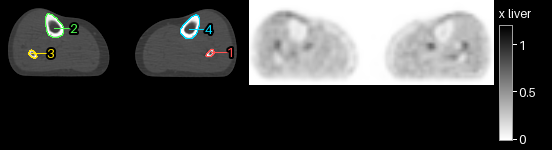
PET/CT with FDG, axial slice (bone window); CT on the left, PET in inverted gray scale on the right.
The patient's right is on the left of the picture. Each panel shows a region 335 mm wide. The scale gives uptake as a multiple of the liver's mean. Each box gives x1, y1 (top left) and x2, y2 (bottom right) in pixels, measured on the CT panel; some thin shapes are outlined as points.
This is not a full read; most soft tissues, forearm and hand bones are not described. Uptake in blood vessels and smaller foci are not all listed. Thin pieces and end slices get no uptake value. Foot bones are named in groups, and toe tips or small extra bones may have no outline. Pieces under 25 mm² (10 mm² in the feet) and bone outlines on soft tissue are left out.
The slice passes through the lower legs.
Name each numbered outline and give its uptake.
1: left fibula
2: right tibia, mean uptake 0.2 times the liver's
3: right fibula
4: left tibia, mean uptake 0.2 times the liver's